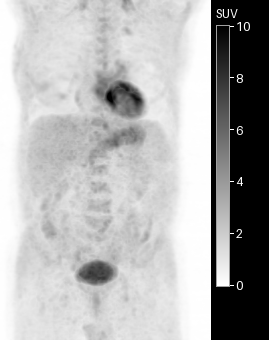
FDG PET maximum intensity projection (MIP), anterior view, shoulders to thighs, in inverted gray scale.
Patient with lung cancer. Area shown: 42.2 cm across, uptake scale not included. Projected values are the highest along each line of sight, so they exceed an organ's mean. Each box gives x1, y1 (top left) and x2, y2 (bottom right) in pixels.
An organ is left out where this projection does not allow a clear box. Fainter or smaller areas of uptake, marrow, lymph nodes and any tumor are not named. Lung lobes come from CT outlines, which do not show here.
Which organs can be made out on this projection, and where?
Heart x1=73 y1=71 x2=149 y2=121: peak above SUV 10, the top of the scale. Liver, x1=23 y1=113 x2=127 y2=199, projected value about SUV 2.5. Stomach x1=75 y1=117 x2=148 y2=174: peak SUV 6.2 in this picture. Left kidney, x1=119 y1=156 x2=156 y2=201, peak SUV 2.9 in this picture. Urinary bladder x1=73 y1=258 x2=117 y2=292: peak SUV 8.0 in this picture.
An area of increased uptake lies in the chest, near the midline, covering x1=89 y1=59 x2=127 y2=106; peak SUV 6.2 in this picture. Focal uptake in the lower neck, left of the midline, at x1=120 y1=0 x2=134 y2=12: peak SUV 4.8 in this picture. A focus of increased uptake lies in the lower neck, right of the midline, at x1=79 y1=0 x2=87 y2=10; peak SUV 3.8 in this picture.